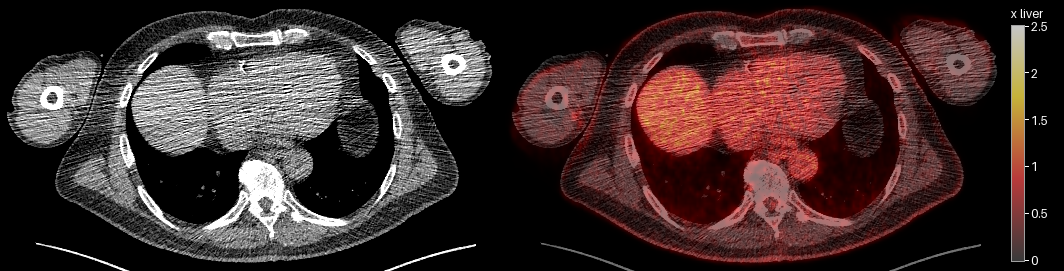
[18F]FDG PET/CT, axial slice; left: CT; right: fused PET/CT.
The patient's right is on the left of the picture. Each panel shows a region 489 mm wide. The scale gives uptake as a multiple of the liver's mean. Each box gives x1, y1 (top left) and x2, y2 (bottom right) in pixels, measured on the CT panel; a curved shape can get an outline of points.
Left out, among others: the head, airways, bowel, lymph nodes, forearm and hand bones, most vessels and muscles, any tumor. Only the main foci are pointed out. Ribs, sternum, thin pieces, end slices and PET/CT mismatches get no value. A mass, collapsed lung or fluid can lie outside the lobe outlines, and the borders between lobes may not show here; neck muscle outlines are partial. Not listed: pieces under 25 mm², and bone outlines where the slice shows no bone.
Lower chest and upper abdomen.
Structures:
- Liver: x1=133 y1=69 x2=205 y2=150; here 1.1 times the whole liver's mean
- Left lower lobe: x1=293 y1=100 x2=390 y2=217; mean uptake 0.2 times the liver's
- Right lower lobe: x1=126 y1=105 x2=244 y2=223; mean uptake 0.3 times the liver's
- Right middle lobe: x1=141 y1=46 x2=211 y2=82
- Left upper lobe: x1=356 y1=58 x2=386 y2=104
- Myocardium: outline 314,58 328,59 338,68 341,97 330,123 318,134 302,137 294,131 313,124 333,93 334,76 327,67 317,66 306,72 275,117 268,104 289,74; mean uptake 0.6 times the liver's
- Left atrium: x1=263 y1=121 x2=290 y2=140
- Right atrium: x1=206 y1=74 x2=265 y2=144; mean uptake 0.9 times the liver's
- Left ventricle: x1=276 y1=67 x2=333 y2=130; mean uptake 0.7 times the liver's
- Right ventricle: x1=234 y1=51 x2=313 y2=106; mean uptake 0.9 times the liver's
- Aorta: x1=282 y1=151 x2=312 y2=182; mean uptake 0.8 times the liver's
- Inferior vena cava: x1=222 y1=143 x2=241 y2=150
- Left deep back muscles: x1=276 y1=218 x2=319 y2=243; mean uptake 0.3 times the liver's
- Right deep back muscles: x1=217 y1=219 x2=265 y2=243; mean uptake 0.3 times the liver's
- Left humerus: x1=440 y1=54 x2=465 y2=75; mean uptake 0.2 times the liver's
- Right humerus: x1=40 y1=86 x2=63 y2=109; mean uptake 0.3 times the liver's
- Sternum: x1=233 y1=32 x2=275 y2=46
- Vertebrae (parts of two levels): x1=247 y1=164 x2=285 y2=212 and x1=291 y1=213 x2=297 y2=220 and x1=258 y1=216 x2=276 y2=229
- Right ribs: x1=138 y1=53 x2=156 y2=71 and x1=120 y1=84 x2=131 y2=105 and x1=120 y1=134 x2=133 y2=165 and x1=138 y1=186 x2=172 y2=226 and outline 241,191 247,198 247,204 238,216 222,226 208,228 208,225 227,214 236,205
- Left ribs: x1=354 y1=47 x2=374 y2=63 and x1=383 y1=74 x2=395 y2=91 and x1=393 y1=113 x2=400 y2=136 and x1=377 y1=165 x2=395 y2=200 and outline 287,191 307,210 346,222 335,225 302,219 285,202